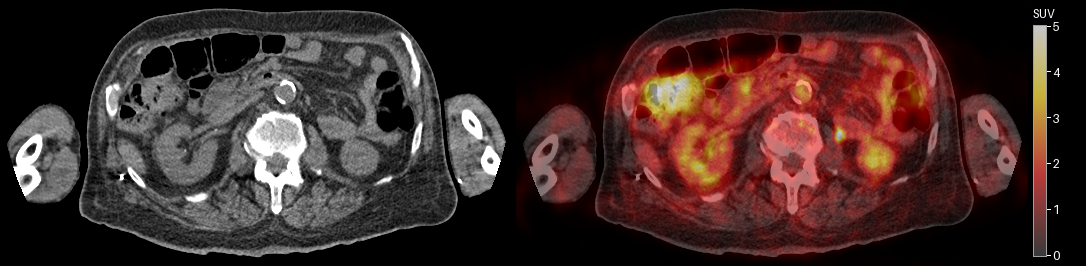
[18F]FDG PET/CT, transverse slice; left: CT; right: fused PET/CT.
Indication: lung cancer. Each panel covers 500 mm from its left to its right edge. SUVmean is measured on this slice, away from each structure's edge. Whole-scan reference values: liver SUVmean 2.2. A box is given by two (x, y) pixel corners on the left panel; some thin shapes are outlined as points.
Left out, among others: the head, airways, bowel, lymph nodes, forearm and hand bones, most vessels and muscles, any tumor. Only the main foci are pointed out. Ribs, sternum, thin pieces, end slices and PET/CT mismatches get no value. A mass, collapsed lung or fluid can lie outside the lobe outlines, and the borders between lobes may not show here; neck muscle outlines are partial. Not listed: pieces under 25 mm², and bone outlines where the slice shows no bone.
The slice passes through the abdomen.
Outlined structures:
- Left kidney: (340, 140)-(379, 174); SUVmean 3.0, above the liver
- Right kidney: (154, 123)-(217, 183); SUVmean 2.5, similar to the liver
- Liver: (118, 140)-(145, 172)
- Aorta: (274, 80)-(294, 102); SUVmean 2.6, above the liver
- Inferior vena cava: (243, 90)-(262, 105)
- Left deep back muscles: (284, 178)-(353, 226); SUVmean 0.8
- Right deep back muscles: (195, 184)-(268, 226); SUVmean 0.8
- Left psoas: (308, 127)-(327, 163); SUVmean 1.0
- Right psoas: (229, 127)-(243, 166); SUVmean 0.5
- Vertebrae (parts of two levels): (248, 112)-(303, 185) and (255, 160)-(265, 179) and (312, 169)-(320, 174) and (260, 170)-(293, 212); SUVmean 1.6
- Right ribs: (106, 83)-(117, 114) and (127, 166)-(143, 186) and (186, 193)-(205, 200)
- Left ribs: (412, 56)-(419, 85) and (412, 123)-(420, 151) and (380, 177)-(391, 182)
There is increased uptake outside the named organs at (131, 77)-(173, 109) and (320, 130)-(326, 139) (highest among them: peak above SUV 5, the top of the scale).